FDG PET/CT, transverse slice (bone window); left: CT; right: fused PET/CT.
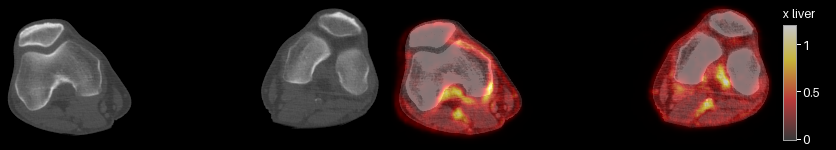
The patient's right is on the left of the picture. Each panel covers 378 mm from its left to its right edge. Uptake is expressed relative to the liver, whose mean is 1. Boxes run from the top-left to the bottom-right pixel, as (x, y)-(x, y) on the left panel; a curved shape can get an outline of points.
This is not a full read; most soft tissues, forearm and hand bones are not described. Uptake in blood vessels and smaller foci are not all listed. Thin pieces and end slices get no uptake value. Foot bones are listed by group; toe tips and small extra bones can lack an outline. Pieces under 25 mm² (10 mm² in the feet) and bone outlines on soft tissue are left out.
Level of the knees.
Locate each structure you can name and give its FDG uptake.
[{"structure": "left femur", "location": "(283, 32)-(332, 84) and (335, 47)-(369, 95)", "uptake": "mean uptake 0.1 times the liver's"}, {"structure": "right femur", "location": "(14, 40)-(102, 110)", "uptake": "mean uptake 0.1 times the liver's outside the focus"}, {"structure": "left patella", "location": "(319, 12)-(361, 36)", "uptake": "mean uptake 0.1 times the liver's"}, {"structure": "right patella", "location": "(18, 22)-(64, 48)", "uptake": "mean uptake 0.1 times the liver's"}]
A focus of increased uptake lies in the left knee region, next to the left femur, at (326, 68)-(337, 86); peak above 1.2 times the liver's mean, the top of the scale. There is a focus of increased uptake in the right femur (peak uptake 1.1 times the liver's mean), at (97, 83)-(101, 93). A focus of increased uptake lies in the right knee region, next to the right femur, at (52, 90)-(58, 96); peak uptake 1.0 times the liver's mean. A focus of increased uptake lies in the right knee region, next to the right femur, at (61, 89)-(69, 95); peak uptake 0.9 times the liver's mean. A blood vessel, other physiologic uptake, inflammation or a lesion can look like this.